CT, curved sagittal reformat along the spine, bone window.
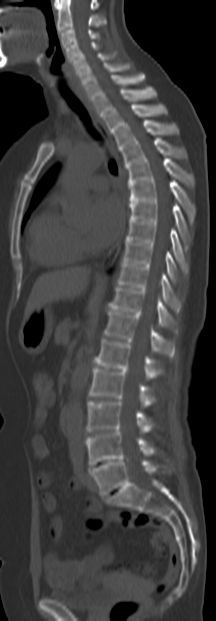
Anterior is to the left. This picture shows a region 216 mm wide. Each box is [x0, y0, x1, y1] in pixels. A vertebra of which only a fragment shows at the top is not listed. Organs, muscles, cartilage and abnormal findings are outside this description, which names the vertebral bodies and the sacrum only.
Vertebral bodies, top to bottom:
C2: [58, 0, 71, 32] (cut by the top edge)
C3: [62, 30, 74, 43]
C4: [66, 45, 79, 58]
C5: [74, 58, 85, 69]
C6: [80, 69, 91, 80]
C7: [86, 83, 100, 96]
T1: [96, 97, 110, 112]
T2: [105, 113, 121, 128]
T3: [114, 128, 132, 145]
T4: [122, 144, 142, 163]
T5: [129, 162, 151, 181]
T6: [129, 181, 155, 200]
T7: [131, 201, 157, 221]
T8: [129, 222, 155, 242]
T9: [125, 243, 151, 263]
T10: [120, 267, 149, 285]
T11: [113, 288, 144, 311]
T12: [106, 312, 136, 338]
L1: [98, 342, 128, 368]
L2: [90, 369, 124, 395]
L3: [87, 402, 119, 428]
L4: [87, 433, 122, 463]
L5: [94, 462, 125, 493]
Sacrum and coccyx: [107, 480, 197, 605]